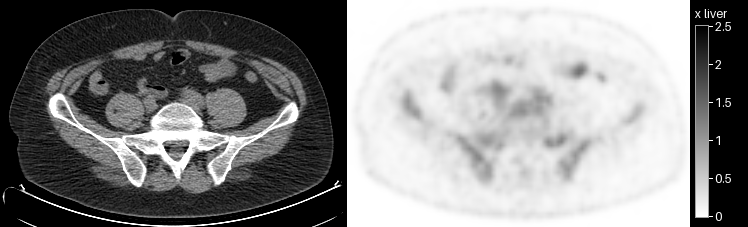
18F-FDG PET/CT, transverse slice; left: CT; right: PET, darker meaning more uptake.
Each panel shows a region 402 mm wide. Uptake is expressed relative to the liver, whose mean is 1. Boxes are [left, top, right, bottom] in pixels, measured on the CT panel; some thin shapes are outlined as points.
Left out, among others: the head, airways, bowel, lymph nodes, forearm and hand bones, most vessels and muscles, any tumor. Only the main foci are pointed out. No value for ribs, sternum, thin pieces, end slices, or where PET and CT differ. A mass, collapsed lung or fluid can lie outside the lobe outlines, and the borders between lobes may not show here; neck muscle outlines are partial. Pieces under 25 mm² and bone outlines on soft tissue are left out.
Pelvis.
On this slice:
- Left iliac artery: [185, 90, 203, 105]
- Right iliac artery: [143, 94, 151, 98]
- Left iliac vein: [182, 95, 200, 111]
- Right iliac vein: [143, 99, 156, 111]
- Left deep back muscles: [183, 160, 208, 190]; mean uptake 0.3 times the liver's
- Right deep back muscles: [146, 162, 172, 189]; mean uptake 0.3 times the liver's
- Right gluteus maximus: [91, 167, 122, 184]
- Left gluteus medius: [235, 126, 292, 166]; mean uptake 0.2 times the liver's
- Right gluteus medius: outline 55,120 67,124 110,150 117,157 118,164 115,167 107,166 77,150 55,129; mean uptake 0.3 times the liver's
- Left psoas: [205, 89, 243, 126]; mean uptake 0.3 times the liver's
- Left iliacus: outline 268,117 272,117 271,120 256,131 245,135 236,135 234,133
- Right psoas: [107, 94, 142, 127]; mean uptake 0.4 times the liver's
- Right iliacus: outline 73,106 81,114 118,132 118,134 108,136 86,126 74,113
- Left ilium: outline 290,103 296,106 296,118 244,145 232,158 223,180 215,184 208,166 225,150 230,138 249,137 261,132; mean uptake 0.8 times the liver's
- Right ilium: outline 59,93 64,96 73,116 82,125 105,138 121,139 141,161 145,174 139,186 130,181 118,155 108,145 54,116 49,102; mean uptake 0.8 times the liver's
- Sacrum: outline 155,127 166,130 197,128 225,135 228,140 210,149 196,150 180,170 179,177 176,177 171,166 159,154 145,153 122,139 123,136 147,133; mean uptake 0.8 times the liver's
- Vertebra: [152, 103, 201, 126]; mean uptake 0.9 times the liver's